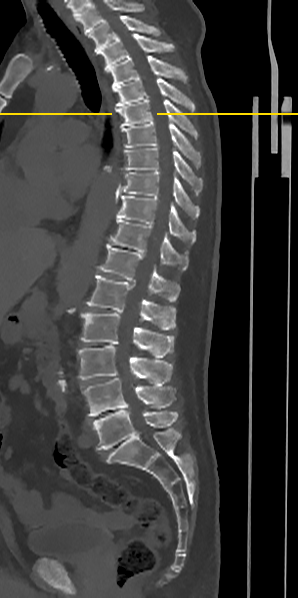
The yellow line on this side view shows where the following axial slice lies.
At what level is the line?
The line runs through the body of T6.
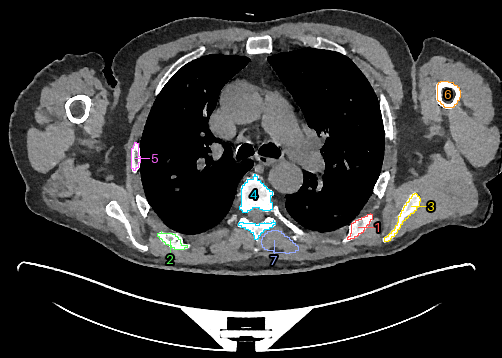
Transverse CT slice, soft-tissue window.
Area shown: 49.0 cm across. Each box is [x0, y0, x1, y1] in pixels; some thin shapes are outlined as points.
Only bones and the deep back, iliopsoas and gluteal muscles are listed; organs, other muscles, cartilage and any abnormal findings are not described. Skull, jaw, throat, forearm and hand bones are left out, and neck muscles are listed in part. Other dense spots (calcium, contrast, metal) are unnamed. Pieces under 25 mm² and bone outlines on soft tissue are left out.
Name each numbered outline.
1: left rib 6
2: right rib 6
3: left scapula
4: T6
5: right rib 4
6: left humerus
7: left paraspinal muscles
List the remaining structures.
Part of T7: [265, 217, 273, 222]
Left rib 3: [316, 37, 343, 53]
Left rib 4: [379, 93, 392, 136]
Left rib 5: [375, 169, 389, 196]
Left rib 7: outline 275,204 288,221 305,231 307,236 305,240 294,240 288,227 272,212
Right rib 3: outline 202,46 204,46 204,52 200,56 181,65 157,90 159,83 174,63
Right rib 5: [136, 194, 147, 216]
Sternum: [246, 34, 272, 54]
Right humerus: [65, 95, 90, 123]
Right scapula: outline 113,201 118,204 125,220 129,222 133,238 147,249 137,247 123,224 108,215 106,205
Right paraspinal muscles: [214, 230, 252, 252]